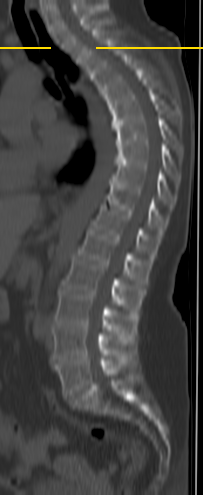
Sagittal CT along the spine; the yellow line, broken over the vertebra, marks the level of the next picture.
The line runs through the body of T3.
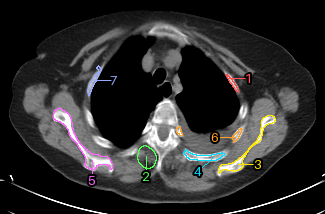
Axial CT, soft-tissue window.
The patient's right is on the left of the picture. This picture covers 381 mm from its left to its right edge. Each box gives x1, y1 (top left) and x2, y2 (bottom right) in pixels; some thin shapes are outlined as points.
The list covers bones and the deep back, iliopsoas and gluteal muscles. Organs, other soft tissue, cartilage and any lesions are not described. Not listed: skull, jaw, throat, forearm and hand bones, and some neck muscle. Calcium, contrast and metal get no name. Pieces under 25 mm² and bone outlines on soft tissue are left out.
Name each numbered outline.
1: left 2nd rib
2: right deep back muscles
3: left scapula
4: left 5th rib
5: right scapula
6: left 4th rib
7: right 2nd rib
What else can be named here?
Part of T2: x1=159 y1=99 x2=172 y2=106
T3 vertebra: x1=152 y1=108 x2=177 y2=124
Part of T4: outline 153,127 160,141 165,141 171,130 179,140 165,152 159,167 159,155 155,148 143,141 143,137
Left 3rd rib: x1=239 y1=107 x2=246 y2=118
Right 3rd rib: x1=87 y1=111 x2=93 y2=126
Right 4th rib: x1=97 y1=137 x2=110 y2=147 and x1=143 y1=122 x2=150 y2=133
Right 5th rib: x1=117 y1=146 x2=137 y2=158
Sternum: x1=149 y1=27 x2=186 y2=41
Left deep back muscles: x1=164 y1=149 x2=183 y2=171